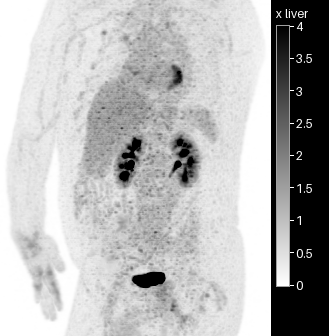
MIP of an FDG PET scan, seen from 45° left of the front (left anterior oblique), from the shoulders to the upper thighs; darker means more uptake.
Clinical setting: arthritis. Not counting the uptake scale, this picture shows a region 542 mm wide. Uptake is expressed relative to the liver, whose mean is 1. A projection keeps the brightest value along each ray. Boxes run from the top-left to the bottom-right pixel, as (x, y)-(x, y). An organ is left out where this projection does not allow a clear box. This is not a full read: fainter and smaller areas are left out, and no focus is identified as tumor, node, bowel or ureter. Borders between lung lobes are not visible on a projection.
Organs that stand out:
Heart: (115, 48)-(184, 101); peak above the display maximum of 4 x liver
Liver: (80, 78)-(158, 181); around 1.4 on the scale as projected
Spleen: (177, 101)-(219, 144); around 1.1 on the scale as projected
Left kidney: (166, 127)-(204, 188); peak above the display maximum of 4 x liver
Right kidney: (111, 124)-(150, 189); peak above the display maximum of 4 x liver
Bladder: (127, 266)-(168, 292); peak above the display maximum of 4 x liver
Focal uptake in the chest, right of the midline, at (164, 21)-(169, 29): up to 1.9 x liver.